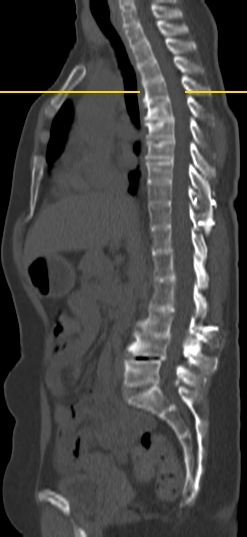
The yellow line on this side view shows where the following axial slice lies.
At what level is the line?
The line crosses the T5 vertebral body.
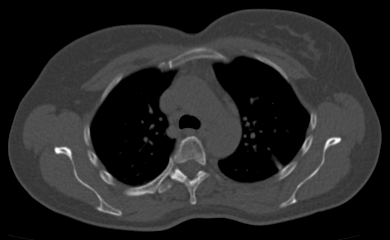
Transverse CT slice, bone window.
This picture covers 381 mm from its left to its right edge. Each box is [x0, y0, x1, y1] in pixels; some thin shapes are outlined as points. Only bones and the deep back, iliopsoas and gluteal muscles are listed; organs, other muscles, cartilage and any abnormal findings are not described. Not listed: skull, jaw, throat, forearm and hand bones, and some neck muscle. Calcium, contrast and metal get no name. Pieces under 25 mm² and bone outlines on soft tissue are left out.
Structures:
- T5: [176, 136, 204, 164] and outline 202,172 209,173 209,175 196,185 193,192 195,203 191,203 187,185 183,181 171,178 171,175 186,176 187,179 193,179 and [216, 175, 221, 181]
- Part of T6: [159, 182, 170, 192] and [171, 168, 184, 175]
- Left rib 2: [253, 54, 287, 80]
- Left rib 3: [310, 113, 315, 129]
- Left rib 4: [302, 136, 312, 155]
- Left rib 5: [278, 162, 295, 180]
- Right rib 2: [100, 76, 121, 101]
- Right rib 3: [84, 127, 89, 144]
- Right rib 4: [88, 151, 96, 166]
- Right rib 5: [100, 172, 115, 184]
- Right rib 6: outline 171,159 174,162 171,171 154,191 137,195 128,194 127,190 130,188 141,187 158,177
- Sternum: [169, 47, 221, 67]
- Left scapula: outline 334,136 340,138 339,142 326,149 323,163 319,169 297,189 296,200 281,206 291,196 298,184 319,165 326,140
- Right scapula: outline 59,146 70,149 79,178 108,204 119,209 120,214 97,208 99,200 96,194 76,178 70,159 64,154 55,152 55,147
- Left paraspinal muscles: [197, 181, 224, 200]
- Right paraspinal muscles: [161, 184, 187, 203]